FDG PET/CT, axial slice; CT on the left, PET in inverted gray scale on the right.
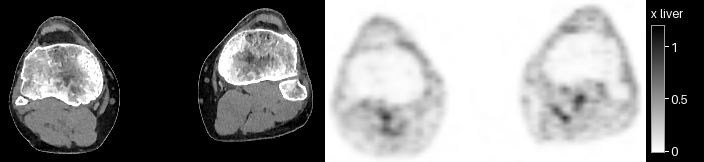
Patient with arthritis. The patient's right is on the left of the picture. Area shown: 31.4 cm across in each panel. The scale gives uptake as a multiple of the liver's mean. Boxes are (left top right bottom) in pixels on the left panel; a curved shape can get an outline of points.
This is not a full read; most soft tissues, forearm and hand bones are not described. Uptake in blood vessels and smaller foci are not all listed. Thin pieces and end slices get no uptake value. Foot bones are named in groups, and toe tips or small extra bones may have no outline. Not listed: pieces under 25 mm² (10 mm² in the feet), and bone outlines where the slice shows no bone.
Level of the knees.
The left fibula is at (279 76 307 100), about 0.1 x liver. Right fibula at (15 95 34 105). Left tibia (219 29 297 85): about 0.1 x liver. Right tibia, (21 43 101 105), about 0.1 x liver.